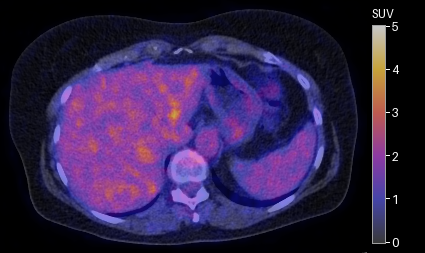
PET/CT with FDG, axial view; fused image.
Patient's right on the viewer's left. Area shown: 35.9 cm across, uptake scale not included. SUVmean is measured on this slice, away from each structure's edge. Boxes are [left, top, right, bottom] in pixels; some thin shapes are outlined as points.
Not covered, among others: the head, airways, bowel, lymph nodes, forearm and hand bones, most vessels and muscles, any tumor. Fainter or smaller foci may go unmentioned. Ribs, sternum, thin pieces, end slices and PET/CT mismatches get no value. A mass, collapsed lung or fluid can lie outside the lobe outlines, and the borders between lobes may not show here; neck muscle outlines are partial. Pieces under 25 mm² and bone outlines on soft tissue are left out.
The slice passes through the abdomen.
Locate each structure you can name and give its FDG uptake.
[{"structure": "liver", "location": "[59, 63, 209, 211]", "uptake": "mean SUV 2.1"}, {"structure": "lower lobe of the left lung", "location": "[213, 175, 278, 205]"}, {"structure": "spleen", "location": "[229, 121, 315, 199]", "uptake": "mean SUV 1.7, below the liver"}, {"structure": "stomach with its contents", "location": "[204, 64, 262, 145]", "uptake": "mean SUV 1.3, below the liver"}, {"structure": "aorta", "location": "[195, 131, 218, 154]", "uptake": "mean SUV 1.8, similar to the liver"}, {"structure": "IVC", "location": "[164, 137, 172, 143]"}, {"structure": "left paraspinal muscles", "location": "[199, 201, 251, 225]", "uptake": "mean SUV 0.7"}, {"structure": "right paraspinal muscles", "location": "[138, 205, 189, 231]", "uptake": "mean SUV 0.9"}, {"structure": "vertebrae (parts of three levels)", "location": "[172, 151, 205, 168] and [172, 188, 183, 194] and [196, 188, 206, 194] and [172, 194, 208, 208] and [193, 214, 198, 220]"}, {"structure": "right ribs", "location": "[61, 86, 71, 100] and [53, 124, 58, 140] and [56, 163, 66, 184] and [92, 211, 121, 222]"}, {"structure": "left ribs", "location": "[264, 52, 278, 62] and [298, 74, 308, 87] and [313, 108, 322, 122] and [315, 146, 323, 167] and [269, 194, 294, 211]"}]